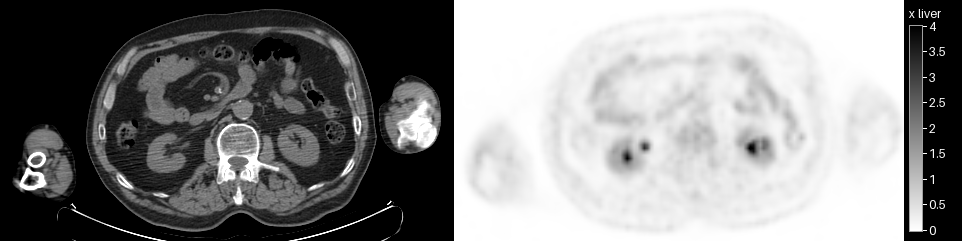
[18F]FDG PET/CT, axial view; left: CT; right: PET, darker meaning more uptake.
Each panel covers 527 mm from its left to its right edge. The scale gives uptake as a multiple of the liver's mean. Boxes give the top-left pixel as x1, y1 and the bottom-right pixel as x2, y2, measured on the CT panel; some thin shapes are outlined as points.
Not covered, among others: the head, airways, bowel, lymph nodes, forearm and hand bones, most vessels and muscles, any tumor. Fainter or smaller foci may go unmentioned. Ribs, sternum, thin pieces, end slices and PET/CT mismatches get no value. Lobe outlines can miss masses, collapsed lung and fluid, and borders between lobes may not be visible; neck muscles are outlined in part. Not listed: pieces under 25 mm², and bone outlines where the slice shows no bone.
Abdominal level.
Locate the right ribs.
At x1=99 y1=124 x2=104 y2=139 and x1=117 y1=173 x2=133 y2=189 and x1=154 y1=193 x2=166 y2=197.
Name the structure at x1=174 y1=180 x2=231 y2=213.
Right paraspinal muscles, about 0.3 x liver.
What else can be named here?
Left humerus: x1=398 y1=101 x2=433 y2=143; about 0.3 x liver
Vertebrae (parts of two levels): x1=217 y1=124 x2=278 y2=183 and x1=224 y1=170 x2=233 y2=180 and x1=241 y1=170 x2=250 y2=180 and x1=233 y1=189 x2=242 y2=203; about 0.9 x liver
Left ribs: x1=353 y1=116 x2=361 y2=134 and x1=342 y1=159 x2=354 y2=175 and x1=309 y1=183 x2=322 y2=190
IVC: x1=207 y1=112 x2=218 y2=119
Right psoas muscle: x1=205 y1=139 x2=215 y2=161
Left psoas muscle: x1=262 y1=137 x2=273 y2=160
Right kidney: x1=147 y1=133 x2=186 y2=172; about 1.2 x liver
Left paraspinal muscles: x1=246 y1=173 x2=299 y2=210; about 0.3 x liver
Left kidney: x1=278 y1=125 x2=319 y2=165; about 1.5 x liver
Aorta: x1=232 y1=100 x2=252 y2=118; about 0.7 x liver
On PET there is increased uptake at x1=292 y1=140 x2=303 y2=155 and x1=308 y1=140 x2=313 y2=149, in or next to the left kidney (highest among them: peak above the display maximum of 4 x liver). On PET there is increased uptake at x1=168 y1=149 x2=178 y2=163, in or next to the right kidney (peak above the display maximum of 4 x liver).
There is also increased uptake at x1=187 y1=143 x2=194 y2=150 (up to 3.3 x liver).